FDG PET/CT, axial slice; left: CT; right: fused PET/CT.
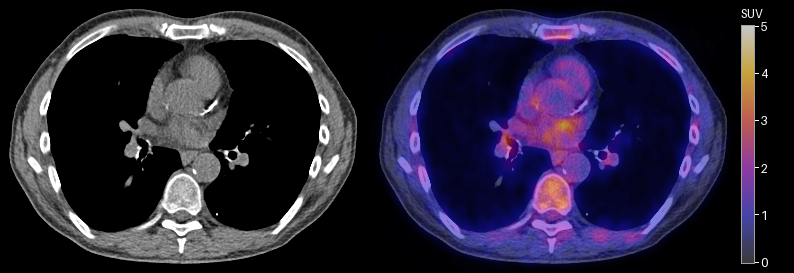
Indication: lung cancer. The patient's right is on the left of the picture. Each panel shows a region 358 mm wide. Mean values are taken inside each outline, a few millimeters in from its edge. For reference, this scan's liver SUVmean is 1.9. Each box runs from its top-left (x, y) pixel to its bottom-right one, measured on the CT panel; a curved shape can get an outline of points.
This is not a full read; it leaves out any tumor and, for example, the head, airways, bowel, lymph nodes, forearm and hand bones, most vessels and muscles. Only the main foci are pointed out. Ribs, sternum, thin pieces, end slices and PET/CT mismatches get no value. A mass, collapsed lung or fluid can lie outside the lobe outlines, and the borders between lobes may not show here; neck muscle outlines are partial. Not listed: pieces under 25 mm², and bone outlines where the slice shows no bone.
Thoracic level.
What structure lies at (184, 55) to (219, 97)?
Right ventricular outflow tract where it becomes the main pulmonary artery, mean SUV 1.7, similar to the liver.
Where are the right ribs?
At (67, 27) to (108, 60) and (40, 93) to (50, 114) and (40, 133) to (50, 152) and (49, 167) to (60, 192) and (71, 213) to (93, 237) and (139, 215) to (159, 229).
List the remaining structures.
Left atrium: (164, 118) to (200, 143); mean SUV 2.7, above the liver
Left scapula: (324, 156) to (337, 173)
Middle lobe of the right lung: (63, 76) to (151, 149); mean SUV 0.4, well below the liver
Left paraspinal muscles: (188, 232) to (236, 252); mean SUV 1.1
Pulmonary artery: (240, 156) to (247, 163)
Right scapula: (28, 156) to (41, 172)
Vertebrae (parts of two levels): (163, 173) to (200, 214) and (163, 220) to (200, 234) and (178, 238) to (185, 251); mean SUV 2.8
Aorta: (164, 81) to (200, 112) and (192, 153) to (219, 182); mean SUV 1.5, below the liver
Lower lobe of the left lung: (204, 152) to (308, 229) and (211, 140) to (228, 148); mean SUV 0.4, well below the liver
Lower lobe of the right lung: (54, 147) to (180, 231); mean SUV 0.5, well below the liver
Upper lobe of the right lung: outline (117, 35) (156, 38) (180, 48) (164, 59) (153, 75) (77, 100) (66, 110) (63, 120) (62, 135) (66, 148) (52, 152) (47, 110) (61, 72) (84, 47) (101, 38); mean SUV 0.4, well below the liver
Right paraspinal muscles: (131, 230) to (176, 251); mean SUV 1.0
Sternum: (168, 24) to (208, 39)
Right atrium: (146, 69) to (165, 106); mean SUV 1.2, below the liver
Upper lobe of the left lung: (206, 41) to (319, 165); mean SUV 0.4, well below the liver
Left ribs: (280, 44) to (311, 71) and (318, 95) to (328, 114) and (320, 126) to (328, 145) and (309, 156) to (319, 177) and (272, 198) to (300, 232)
A focus of increased uptake lies in the chest, right of the midline, next to the middle lobe of the right lung, at (133, 133) to (141, 149); SUV up to 3.0 here.